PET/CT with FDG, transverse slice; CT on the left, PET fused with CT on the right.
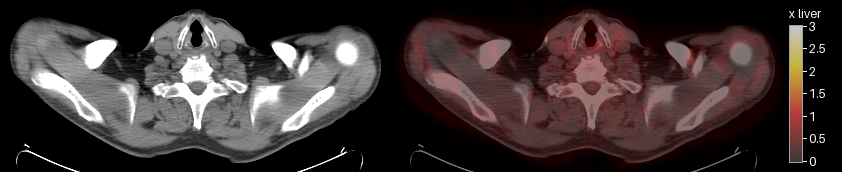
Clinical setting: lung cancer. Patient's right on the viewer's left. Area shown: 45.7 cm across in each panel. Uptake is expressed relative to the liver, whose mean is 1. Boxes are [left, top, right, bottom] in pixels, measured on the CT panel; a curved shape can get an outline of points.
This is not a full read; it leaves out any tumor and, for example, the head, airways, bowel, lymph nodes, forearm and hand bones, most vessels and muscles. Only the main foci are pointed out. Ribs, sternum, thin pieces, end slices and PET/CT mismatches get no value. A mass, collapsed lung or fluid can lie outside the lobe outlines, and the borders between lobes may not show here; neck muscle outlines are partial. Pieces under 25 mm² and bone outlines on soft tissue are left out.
Lower neck and top of the chest.
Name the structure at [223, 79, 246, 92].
Left rib.
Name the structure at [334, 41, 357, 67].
Left humerus.
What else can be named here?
Left scapula: outline 328,87 333,88 331,96 315,107 303,124 295,129 282,128 286,119 318,91 and [297, 55, 325, 77] and [255, 88, 278, 108]; about 0.2 x liver
Vertebrae (parts of two levels): [180, 57, 212, 80] and outline 207,78 216,84 227,86 230,91 213,97 206,103 201,113 200,127 197,128 193,125 194,116 189,102 183,96 164,97 163,93 167,87 182,83 192,94 200,96 207,88 208,83 204,80; about 0.4 x liver
Right clavicle: [68, 40, 115, 67]; about 0.3 x liver
Right scapula: outline 40,69 69,82 99,113 101,120 87,119 68,96 55,88 37,83 35,78 and [123, 90, 135, 122]; about 0.3 x liver
Right paraspinal muscles: [162, 99, 190, 127]; about 0.3 x liver
Right rib: [153, 84, 164, 94]
Left paraspinal muscles: [204, 101, 229, 130]; about 0.3 x liver
Left clavicle: [272, 42, 295, 65]; about 0.1 x liver